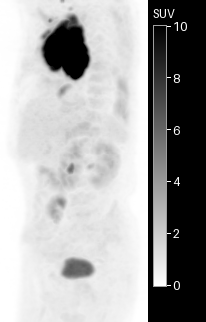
MIP of an FDG PET scan, left anterior oblique view, rotated 60°, shoulders to thighs, in inverted gray scale.
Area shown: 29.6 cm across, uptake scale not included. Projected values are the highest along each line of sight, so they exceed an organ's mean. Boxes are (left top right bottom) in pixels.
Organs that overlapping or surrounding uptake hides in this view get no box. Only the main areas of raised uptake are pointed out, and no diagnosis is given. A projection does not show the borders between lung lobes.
From top to bottom:
- Heart: (33 72 86 117); peak SUV 4.6 in this picture
- Liver: (14 94 96 180); projected value about SUV 1.2
- Spleen: (89 110 130 142); projected value about SUV 1.2
- Left kidney: (85 137 124 190); peak SUV 2.9 in this picture
- Right kidney: (49 132 89 190); peak SUV 5.7 in this picture
- Urinary bladder: (52 255 97 282); peak SUV 6.4 in this picture
An area of increased uptake lies in the chest, right of the midline, covering (38 12 92 81); peak above SUV 10, the top of the scale.
Further increased uptake at (57 198 64 205) (peak SUV 4.8 in this picture) lies outside the named organs, though on this projection it may overlap them.